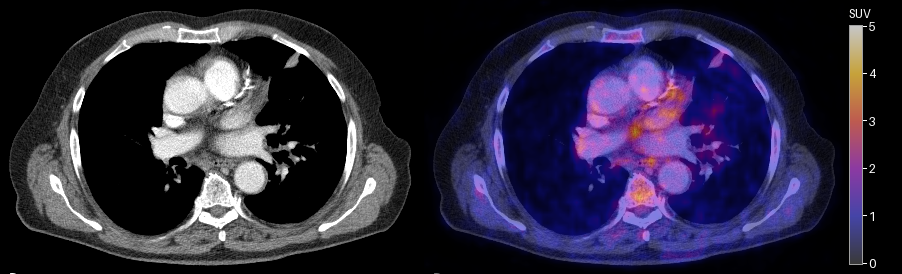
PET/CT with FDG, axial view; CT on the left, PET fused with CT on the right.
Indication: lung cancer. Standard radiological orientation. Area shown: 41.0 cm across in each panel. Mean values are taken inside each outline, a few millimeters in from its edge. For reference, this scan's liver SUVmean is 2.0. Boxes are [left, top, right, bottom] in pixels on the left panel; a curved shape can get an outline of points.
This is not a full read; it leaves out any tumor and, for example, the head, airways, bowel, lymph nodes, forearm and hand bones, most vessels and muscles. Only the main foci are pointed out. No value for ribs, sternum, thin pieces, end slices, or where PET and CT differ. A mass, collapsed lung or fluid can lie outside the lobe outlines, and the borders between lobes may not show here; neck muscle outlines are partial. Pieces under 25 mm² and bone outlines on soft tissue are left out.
The slice passes through the chest.
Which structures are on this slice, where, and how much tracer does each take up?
Outlined structures:
- Lower lobe of the left lung: [246, 112, 346, 222]; mean SUV 0.7, well below the liver
- Lower lobe of the right lung: [82, 152, 203, 234]; mean SUV 0.6, well below the liver
- Middle lobe of the right lung: [79, 77, 162, 160]; mean SUV 0.5, well below the liver
- Upper lobe of the left lung: [224, 38, 342, 143]; mean SUV 0.9, below the liver
- Upper lobe of the right lung: [98, 43, 208, 100]; mean SUV 0.4, well below the liver
- Left atrium: [218, 135, 228, 145]
- Aorta: [164, 78, 206, 113] and [235, 161, 265, 193]; mean SUV 1.5, below the liver
- Pulmonary trunk: [203, 57, 238, 97]; mean SUV 1.4, below the liver
- Pulmonary artery: [155, 134, 197, 157]; mean SUV 1.8, similar to the liver
- Left paraspinal muscles: [227, 223, 260, 244]; mean SUV 1.0
- Right paraspinal muscles: [179, 226, 215, 245]; mean SUV 1.2
- Left scapula: outline 369,178 372,178 375,182 372,191 365,195 339,221 320,230 319,227 322,224 337,220 354,206
- Right scapula: outline 51,175 60,181 69,205 86,219 97,222 101,228 93,227 71,210 64,198 52,188
- Sternum: [177, 28, 220, 43]
- Vertebrae (parts of two levels): [199, 174, 234, 207] and [199, 211, 237, 227] and [219, 231, 225, 239]; mean SUV 2.6
- Right ribs: [104, 40, 129, 62] and [73, 88, 83, 111] and [70, 131, 80, 177] and [179, 201, 201, 229]
- Left ribs: [273, 35, 308, 56] and [327, 75, 345, 100] and [344, 121, 355, 183] and [235, 199, 253, 221]
A focus of increased uptake lies in the chest, near the midline, at [224, 160, 230, 165]; SUV up to 3.4 here.